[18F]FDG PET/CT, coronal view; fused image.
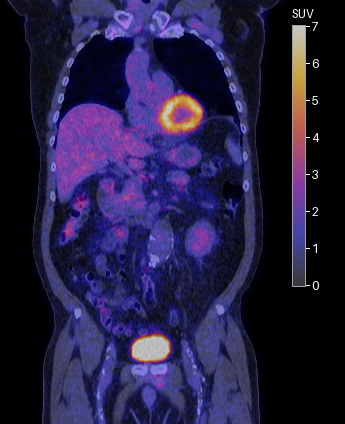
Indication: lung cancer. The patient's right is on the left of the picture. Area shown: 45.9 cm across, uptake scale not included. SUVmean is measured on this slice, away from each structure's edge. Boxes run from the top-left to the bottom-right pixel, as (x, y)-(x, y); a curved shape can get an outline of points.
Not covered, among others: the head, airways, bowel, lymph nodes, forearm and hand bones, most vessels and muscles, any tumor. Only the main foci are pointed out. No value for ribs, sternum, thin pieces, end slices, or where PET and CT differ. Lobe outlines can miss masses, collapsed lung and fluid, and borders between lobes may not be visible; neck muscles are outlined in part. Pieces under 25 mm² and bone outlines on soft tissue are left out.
The plane lies in the middle of the trunk.
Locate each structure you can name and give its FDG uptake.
[{"structure": "left adrenal", "location": "(173, 197)-(176, 200)"}, {"structure": "bladder", "location": "(132, 336)-(167, 361)", "uptake": "peak above the display maximum of SUV 7"}, {"structure": "gallbladder", "location": "(99, 169)-(103, 172)"}, {"structure": "left kidney", "location": "(185, 220)-(214, 256)", "uptake": "mean SUV 2.1"}, {"structure": "liver", "location": "(55, 107)-(156, 203)", "uptake": "mean SUV 2.4"}, {"structure": "lower lobe of the left lung", "location": "(216, 103)-(237, 121)"}, {"structure": "lower lobe of the right lung", "location": "outline (63, 103) (76, 103) (76, 104) (75, 106) (72, 106) (71, 108) (69, 108) (68, 110) (67, 110) (66, 112) (64, 113) (64, 115) (62, 116) (61, 119) (60, 119) (59, 121) (57, 122) (57, 125) (57, 120) (58, 119) (58, 116) (60, 115) (60, 111) (62, 110)"}, {"structure": "middle lobe of the right lung", "location": "(63, 84)-(128, 108)", "uptake": "mean SUV 0.5"}, {"structure": "upper lobe of the left lung", "location": "(154, 34)-(233, 110)", "uptake": "mean SUV 0.3"}, {"structure": "upper lobe of the right lung", "location": "(67, 36)-(132, 89)", "uptake": "mean SUV 0.4"}, {"structure": "pancreas", "location": "(117, 180)-(143, 215) and (169, 171)-(188, 185)", "uptake": "mean SUV 2.0"}, {"structure": "spleen", "location": "(225, 137)-(241, 164)"}, {"structure": "stomach with its contents", "location": "(164, 144)-(200, 166)", "uptake": "mean SUV 1.7"}, {"structure": "left lobe of the thyroid", "location": "(146, 0)-(156, 12)"}, {"structure": "right lobe of the thyroid", "location": "(139, 4)-(145, 12)"}, {"structure": "heart muscle", "location": "(156, 94)-(202, 136)", "uptake": "mean SUV 4.3"}, {"structure": "right atrium", "location": "(122, 92)-(152, 136)", "uptake": "mean SUV 1.7"}, {"structure": "left ventricle", "location": "(166, 99)-(198, 130)", "uptake": "mean SUV 4.0"}, {"structure": "right ventricle", "location": "(147, 107)-(161, 134)"}, {"structure": "aorta", "location": "(126, 49)-(153, 104) and (148, 220)-(172, 260)", "uptake": "mean SUV 1.7"}, {"structure": "left external iliac or femoral artery", "location": "outline (182, 340) (186, 341) (193, 355) (198, 374) (194, 374) (192, 362) (183, 348)"}, {"structure": "right external iliac or femoral artery", "location": "outline (108, 345) (112, 345) (112, 348) (111, 349) (111, 354) (109, 355) (109, 357) (108, 357) (106, 361) (104, 362) (104, 374) (102, 378) (100, 378) (100, 373) (104, 365) (104, 362) (105, 361) (105, 351) (107, 350) (107, 347)"}, {"structure": "left femoral vein", "location": "(182, 351)-(193, 376)", "uptake": "mean SUV 1.1"}, {"structure": "right femoral vein", "location": "(105, 351)-(115, 378)", "uptake": "mean SUV 1.1"}, {"structure": "portal or splenic vein", "location": "outline (110, 158) (123, 159) (123, 162) (129, 167) (131, 172) (140, 178) (141, 185) (132, 181) (129, 174) (122, 172) (118, 165) (113, 160) (110, 160) and (166, 176)-(170, 181)", "uptake": "mean SUV 1.9"}, {"structure": "pulmonary trunk", "location": "(152, 71)-(172, 98)", "uptake": "mean SUV 1.6"}, {"structure": "left iliopsoas muscle", "location": "(195, 304)-(219, 370)", "uptake": "mean SUV 0.8"}, {"structure": "right iliopsoas muscle", "location": "(80, 315)-(103, 372)", "uptake": "mean SUV 0.8"}, {"structure": "left pubic bone near the pubic tubercle", "location": "(151, 364)-(165, 374)"}, {"structure": "left iliac bone", "location": "(216, 306)-(223, 312)"}, {"structure": "right pubic bone near the pubic tubercle", "location": "(132, 364)-(146, 374)"}, {"structure": "right iliac bone", "location": "(75, 308)-(79, 316)"}, {"structure": "left clavicle", "location": "(153, 11)-(168, 29)", "uptake": "mean SUV 1.4"}, {"structure": "right clavicle", "location": "(114, 11)-(132, 29)", "uptake": "mean SUV 1.7"}, {"structure": "sternum", "location": "(150, 24)-(154, 31)"}, {"structure": "right ribs", "location": "(109, 30)-(116, 37) and (91, 30)-(98, 37) and (77, 43)-(83, 52) and (67, 58)-(73, 67) and (63, 77)-(67, 85) and (58, 94)-(62, 102) and (53, 111)-(57, 121) and (49, 137)-(53, 145) and (51, 163)-(54, 170) and (51, 191)-(54, 200)"}, {"structure": "left ribs", "location": "(169, 24)-(182, 35) and (190, 30)-(196, 35) and (205, 39)-(212, 46) and (216, 53)-(222, 59) and (224, 68)-(229, 76) and (230, 83)-(235, 93) and (235, 101)-(241, 112) and (239, 124)-(245, 132) and (244, 152)-(246, 158) and (244, 180)-(247, 190)"}]